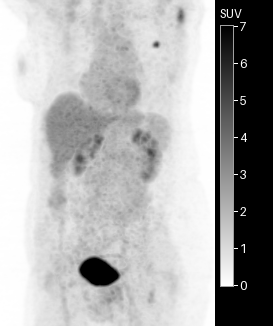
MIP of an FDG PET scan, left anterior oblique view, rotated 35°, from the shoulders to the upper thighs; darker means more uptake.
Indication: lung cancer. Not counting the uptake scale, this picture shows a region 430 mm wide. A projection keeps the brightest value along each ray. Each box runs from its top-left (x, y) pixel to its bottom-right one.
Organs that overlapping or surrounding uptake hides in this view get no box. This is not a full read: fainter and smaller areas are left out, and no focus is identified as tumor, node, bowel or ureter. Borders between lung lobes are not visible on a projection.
The heart is at (77, 64) to (143, 114), peak SUV 3.3 in this picture. The liver is at (42, 93) to (128, 180), projected value about SUV 2.8. The spleen is at (140, 113) to (171, 161), projected value about SUV 1.8. Left kidney, (125, 124) to (163, 185), peak SUV 5.1 in this picture. Right kidney, (66, 127) to (107, 177), peak SUV 4.9 in this picture. The urinary bladder is at (76, 256) to (122, 287), peak above SUV 7, the top of the scale.
There is a focus of increased uptake in the left lung field, in or next to the left upper lobe (peak SUV 5.2 in this picture), at (153, 41) to (159, 47).